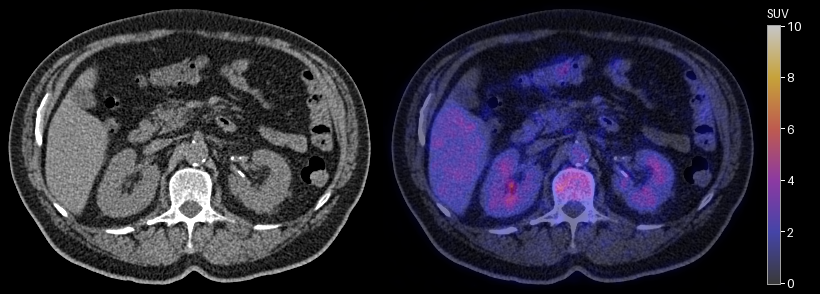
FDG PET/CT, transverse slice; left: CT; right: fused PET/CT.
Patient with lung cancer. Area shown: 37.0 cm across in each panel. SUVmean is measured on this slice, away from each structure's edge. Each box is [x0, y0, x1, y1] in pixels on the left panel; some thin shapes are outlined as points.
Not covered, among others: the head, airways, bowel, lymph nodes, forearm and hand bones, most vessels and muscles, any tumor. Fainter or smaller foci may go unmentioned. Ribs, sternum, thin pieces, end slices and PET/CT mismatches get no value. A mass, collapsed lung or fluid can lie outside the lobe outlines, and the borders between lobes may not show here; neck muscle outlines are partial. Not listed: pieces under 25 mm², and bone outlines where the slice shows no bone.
Abdomen.
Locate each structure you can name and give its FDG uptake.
On this slice:
Gallbladder: [72, 89, 94, 108]; mean SUV 0.9
Left kidney: [229, 149, 290, 212]; mean SUV 2.6
Right kidney: [97, 149, 159, 217]; mean SUV 2.7
Liver: [45, 69, 107, 214]; mean SUV 2.4
Pancreas: [152, 105, 187, 132]; mean SUV 1.7
Aorta: [183, 141, 207, 163]; mean SUV 2.3
IVC: [151, 139, 168, 149]
Left paraspinal muscles: [195, 222, 268, 261]; mean SUV 0.7
Right paraspinal muscles: [105, 227, 184, 261]; mean SUV 0.7
Vertebra: outline 186,167 207,173 211,182 208,206 224,218 194,221 190,246 188,224 184,220 148,223 149,219 171,208 169,181 175,172; mean SUV 3.4
Right ribs: [35, 117, 41, 143] and [54, 202, 65, 215] and [106, 227, 133, 232]
Left ribs: [316, 192, 330, 208] and [255, 224, 279, 228]
On PET there is increased uptake at [123, 182, 132, 203], in or next to the right kidney (SUV up to 5.3 here).